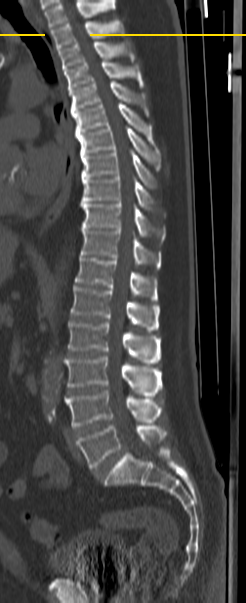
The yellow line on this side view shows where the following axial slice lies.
The line crosses the T2 vertebral body.
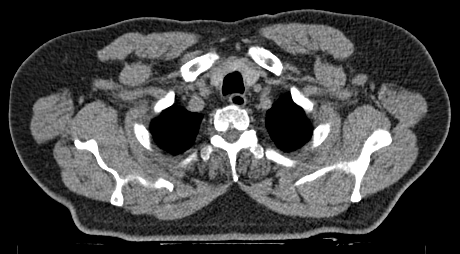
Axial CT, soft-tissue window.
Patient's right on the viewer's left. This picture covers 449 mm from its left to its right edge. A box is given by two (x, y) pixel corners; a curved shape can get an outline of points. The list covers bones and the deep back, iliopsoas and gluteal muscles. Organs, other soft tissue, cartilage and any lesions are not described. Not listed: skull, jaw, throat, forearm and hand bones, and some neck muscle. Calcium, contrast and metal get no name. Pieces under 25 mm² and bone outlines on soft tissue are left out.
[{"structure": "T2 vertebra", "location": "(214, 105)-(249, 130) and outline (245, 131) (252, 135) (255, 141) (240, 147) (236, 153) (234, 180) (228, 151) (211, 143) (211, 139) (215, 136) (233, 144)"}, {"structure": "part of T3", "location": "(251, 144)-(262, 157) and (202, 148)-(210, 158)"}, {"structure": "left 1st rib", "location": "(291, 90)-(312, 110)"}, {"structure": "left 2nd rib", "location": "(313, 125)-(327, 146)"}, {"structure": "left 3rd rib", "location": "(266, 150)-(292, 164)"}, {"structure": "right 1st rib", "location": "(156, 93)-(173, 112)"}, {"structure": "right 2nd rib", "location": "(136, 125)-(150, 149)"}, {"structure": "left clavicle", "location": "(250, 47)-(282, 73)"}, {"structure": "right clavicle", "location": "(180, 54)-(216, 80)"}, {"structure": "left scapula", "location": "outline (377, 129) (387, 131) (391, 140) (370, 155) (360, 182) (358, 200) (351, 199) (355, 179) (350, 172) (323, 175) (298, 183) (316, 171) (345, 169) (347, 167) (339, 163) (355, 159) (367, 138)"}, {"structure": "right scapula", "location": "outline (90, 139) (95, 141) (103, 162) (124, 182) (142, 184) (163, 179) (171, 189) (148, 193) (130, 190) (130, 187) (122, 191) (122, 204) (113, 204) (114, 176) (99, 165) (90, 151) (75, 145) (76, 140) (84, 142)"}, {"structure": "left deep back muscles", "location": "(239, 150)-(269, 180)"}, {"structure": "right deep back muscles", "location": "(197, 148)-(227, 183)"}]